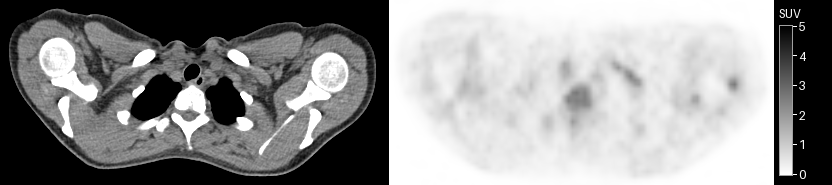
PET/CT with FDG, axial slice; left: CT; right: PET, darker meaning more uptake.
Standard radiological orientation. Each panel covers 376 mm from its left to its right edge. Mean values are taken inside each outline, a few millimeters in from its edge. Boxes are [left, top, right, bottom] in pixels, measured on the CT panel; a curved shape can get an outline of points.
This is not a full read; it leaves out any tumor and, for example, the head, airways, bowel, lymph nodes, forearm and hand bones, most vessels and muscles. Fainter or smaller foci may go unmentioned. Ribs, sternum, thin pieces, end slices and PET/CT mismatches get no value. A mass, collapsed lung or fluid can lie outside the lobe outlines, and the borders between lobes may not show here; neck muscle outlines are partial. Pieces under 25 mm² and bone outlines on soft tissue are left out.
Lower neck and top of the chest.
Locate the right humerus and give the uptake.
At [40, 38, 74, 76]; SUVmean 0.5.
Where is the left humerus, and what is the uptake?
At [312, 53, 347, 92]; SUVmean 0.6.
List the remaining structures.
Right deep back muscles: [156, 125, 184, 146]; SUVmean 0.5
Right clavicle: [134, 49, 155, 65]
Vertebrae (parts of two levels): [175, 87, 205, 112] and outline 201,115 208,118 207,122 195,128 188,136 188,140 181,127 172,120 172,116 179,116 186,123 191,123 and [157, 119, 167, 131]; SUVmean 2.2
Right ribs: [133, 87, 144, 96] and [117, 111, 129, 124] and [142, 117, 160, 129]
Right scapula: outline 71,69 82,84 92,84 96,89 95,96 86,102 78,98 71,100 68,114 71,137 63,131 64,118 59,108 65,90 50,79; SUVmean 1.0
Left ribs: [240, 93, 252, 103] and [237, 117, 252, 129]
Right upper lobe: [133, 76, 179, 118]; SUVmean 0.5
Left clavicle: [227, 49, 248, 65]
Left deep back muscles: [193, 127, 221, 149]; SUVmean 0.5
Left scapula: outline 310,79 331,93 314,104 320,118 311,132 311,142 300,148 308,114 297,112 272,137 260,155 259,149 264,143 296,113 286,105 285,98 290,101 299,96; SUVmean 0.9
Left upper lobe: [208, 79, 243, 122]; SUVmean 0.4